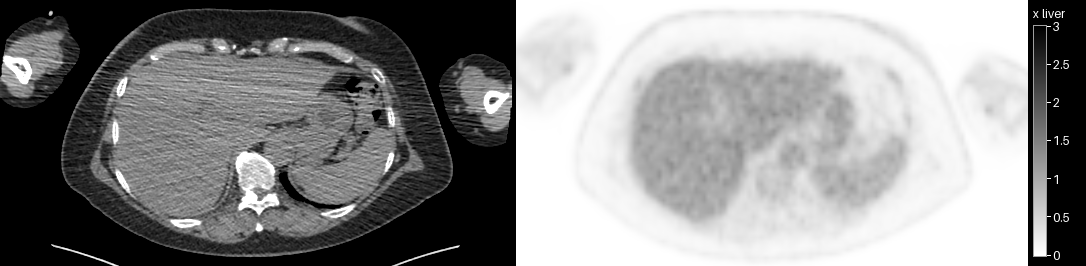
PET/CT with FDG, axial view; CT on the left, PET in inverted gray scale on the right.
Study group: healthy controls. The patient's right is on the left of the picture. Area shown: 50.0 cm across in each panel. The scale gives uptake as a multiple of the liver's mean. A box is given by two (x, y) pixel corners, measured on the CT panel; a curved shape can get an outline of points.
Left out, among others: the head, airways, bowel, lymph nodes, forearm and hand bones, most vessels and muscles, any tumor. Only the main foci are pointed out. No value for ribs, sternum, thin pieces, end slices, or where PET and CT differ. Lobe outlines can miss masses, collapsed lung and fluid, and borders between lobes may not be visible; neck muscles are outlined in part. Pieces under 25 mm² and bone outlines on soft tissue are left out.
Lower chest and upper abdomen.
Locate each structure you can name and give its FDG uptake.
Outlined structures:
Liver: (116, 53)-(332, 217); mean uptake on this slice 1.0 times the whole liver's mean
Lower lobe of the left lung: outline (284, 173) (286, 173) (295, 191) (308, 201) (337, 206) (316, 206) (306, 201) (296, 200) (288, 194) (282, 184) (281, 175)
Spleen: (295, 127)-(392, 203); about 0.9 x liver
Stomach with its contents: (279, 95)-(354, 164); about 0.8 x liver
Aorta: (264, 141)-(292, 166); about 1.0 x liver
IVC: (232, 138)-(241, 146)
Left paraspinal muscles: (264, 208)-(317, 233); about 0.3 x liver
Right paraspinal muscles: (204, 211)-(254, 238); about 0.3 x liver
Left humerus: (483, 91)-(508, 113); about 0.2 x liver
Right humerus: (4, 56)-(31, 83); about 0.3 x liver
Vertebrae (parts of three levels): (237, 153)-(274, 190) and (246, 193)-(256, 196) and (238, 197)-(279, 213) and (257, 224)-(262, 230); about 0.6 x liver
Right ribs: (117, 79)-(126, 95) and (112, 122)-(117, 143) and (117, 171)-(133, 196) and (171, 219)-(200, 227)
Left ribs: (372, 70)-(384, 83) and (388, 108)-(393, 126) and (383, 153)-(393, 173) and (321, 205)-(353, 216)